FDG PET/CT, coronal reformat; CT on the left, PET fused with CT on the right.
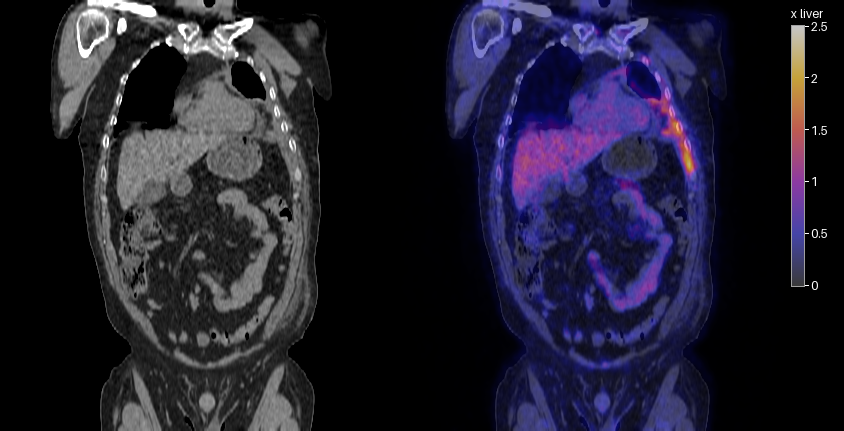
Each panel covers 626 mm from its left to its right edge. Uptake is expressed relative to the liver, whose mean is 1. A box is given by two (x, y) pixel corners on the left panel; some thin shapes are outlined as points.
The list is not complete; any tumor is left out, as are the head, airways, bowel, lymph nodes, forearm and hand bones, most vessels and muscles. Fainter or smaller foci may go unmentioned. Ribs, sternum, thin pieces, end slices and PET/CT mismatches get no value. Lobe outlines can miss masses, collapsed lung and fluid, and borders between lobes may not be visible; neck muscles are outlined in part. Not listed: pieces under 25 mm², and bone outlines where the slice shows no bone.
The plane lies in the front part of the trunk.
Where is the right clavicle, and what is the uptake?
At (108, 0)-(155, 18) and (179, 25)-(197, 40); about 0.5 x liver.
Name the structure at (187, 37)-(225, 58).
Sternum.
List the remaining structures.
Left ventricle: (229, 103)-(251, 130); about 0.7 x liver
Right ventricle: (183, 81)-(229, 133); about 0.7 x liver
Right atrium: (174, 94)-(188, 115); about 0.6 x liver
Right ribs: (166, 37)-(168, 43) and (151, 41)-(158, 49) and (133, 59)-(138, 68) and (121, 75)-(126, 83) and (116, 94)-(121, 105) and (110, 116)-(115, 124) and (104, 134)-(108, 146) and (101, 166)-(105, 177)
Right scapula: (88, 0)-(126, 33); about 0.4 x liver
Upper lobe of the left lung: (232, 62)-(264, 99); about 0.4 x liver
Heart muscle: (220, 97)-(255, 133); about 0.6 x liver
Right lobe of the thyroid: (195, 0)-(205, 11)
Right humerus: (77, 9)-(108, 58); about 0.3 x liver
Left lobe of the thyroid: (214, 3)-(216, 8)
Left ribs: (247, 56)-(252, 65) and (260, 72)-(264, 80) and (270, 87)-(274, 99) and (275, 106)-(279, 115) and (281, 122)-(286, 130) and (289, 141)-(295, 149)
Middle lobe of the right lung: (115, 87)-(174, 133); about 0.3 x liver
Gallbladder: (133, 181)-(165, 205); about 0.4 x liver
Left clavicle: (215, 19)-(251, 43); about 0.6 x liver
Stomach with its contents: (206, 134)-(262, 180) and (170, 172)-(192, 193); about 0.2 x liver
Liver: (116, 131)-(227, 208); here 0.9 times the whole liver's mean
Upper lobe of the right lung: (126, 47)-(185, 90); about 0.2 x liver